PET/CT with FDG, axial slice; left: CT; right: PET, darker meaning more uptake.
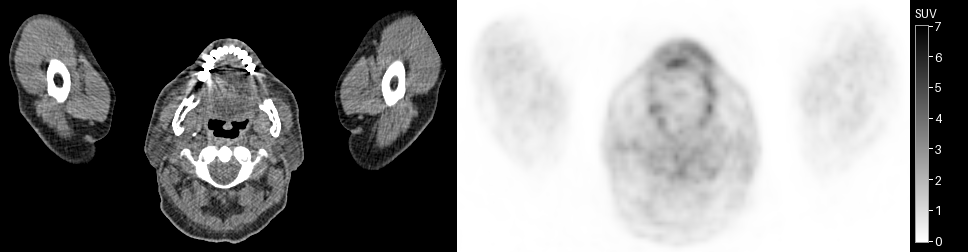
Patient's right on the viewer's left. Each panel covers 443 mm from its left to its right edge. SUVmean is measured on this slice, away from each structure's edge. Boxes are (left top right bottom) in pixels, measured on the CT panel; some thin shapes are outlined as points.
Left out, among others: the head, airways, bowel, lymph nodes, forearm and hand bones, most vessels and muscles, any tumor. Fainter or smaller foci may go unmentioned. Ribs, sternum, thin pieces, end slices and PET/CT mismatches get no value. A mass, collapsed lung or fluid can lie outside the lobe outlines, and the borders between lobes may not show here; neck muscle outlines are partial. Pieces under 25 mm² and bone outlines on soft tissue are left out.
Level of the upper cervical spine.
[{"structure": "left humerus", "location": "(382 60 404 104)", "uptake": "SUVmean 0.8"}, {"structure": "right humerus", "location": "(47 58 69 101)", "uptake": "SUVmean 0.9"}, {"structure": "cervical vertebrae (parts of two levels)", "location": "outline 211,146 214,147 216,154 210,162 205,164 205,168 208,177 219,186 230,184 239,176 242,169 242,164 234,154 235,147 245,147 250,152 252,163 257,159 257,152 260,149 264,149 267,156 262,156 241,182 230,186 215,186 203,179 197,173 194,164 187,157 182,156 182,150 187,149 193,160 198,161 200,152 205,147 and (217 147 230 160)", "uptake": "SUVmean 2.2"}]
A focus of increased uptake lies at the level of the upper neck, over 4 cm in front of the spine, near the midline, at (210 58 229 67); peak SUV 4.5 in this picture.